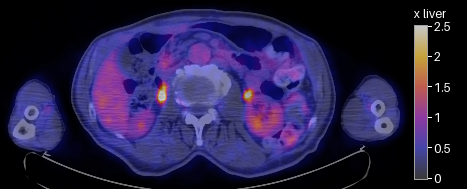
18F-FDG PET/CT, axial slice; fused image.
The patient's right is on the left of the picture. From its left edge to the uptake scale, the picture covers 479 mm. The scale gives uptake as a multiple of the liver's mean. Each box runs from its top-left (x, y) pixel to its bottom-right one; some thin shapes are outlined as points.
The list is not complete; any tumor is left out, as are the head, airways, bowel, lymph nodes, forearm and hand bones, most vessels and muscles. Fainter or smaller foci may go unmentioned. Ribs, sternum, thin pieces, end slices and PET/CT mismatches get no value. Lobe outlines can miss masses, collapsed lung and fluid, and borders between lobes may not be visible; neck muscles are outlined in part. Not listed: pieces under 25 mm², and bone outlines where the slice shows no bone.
Abdominal level.
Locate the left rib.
At (309, 118) to (315, 126).
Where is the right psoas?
At (162, 87) to (174, 115).
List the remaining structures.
Right rib: (89, 104) to (94, 118)
Gallbladder: (112, 44) to (130, 77); mean uptake 0.4 times the liver's
Aorta: (187, 43) to (209, 64); mean uptake 0.9 times the liver's
Left psoas: (223, 83) to (241, 113); mean uptake 0.2 times the liver's
Left deep back muscles: (205, 124) to (262, 165); mean uptake 0.3 times the liver's
Vertebrae (parts of two levels): (184, 66) to (221, 87) and (209, 109) to (217, 120) and outline (187, 115) (191, 115) (197, 120) (205, 115) (209, 115) (211, 118) (209, 122) (202, 126) (200, 144) (197, 143) (194, 126) (186, 122)
Right kidney: (132, 117) to (149, 134)
Left kidney: (246, 96) to (282, 136); mean uptake 1.2 times the liver's
Stomach: (231, 26) to (269, 47)
Right deep back muscles: (136, 125) to (193, 161); mean uptake 0.4 times the liver's
Liver: (91, 35) to (130, 132) and (163, 25) to (187, 33); here 1.1 times the whole liver's mean
On PET there is increased uptake at (245, 91) to (251, 98), in or next to the left kidney (peak above 2.5 times the liver's mean, the top of the scale).
A focus of increased uptake lies over the right psoas, at (158, 87) to (165, 101); peak above 2.5 times the liver's mean, the top of the scale.